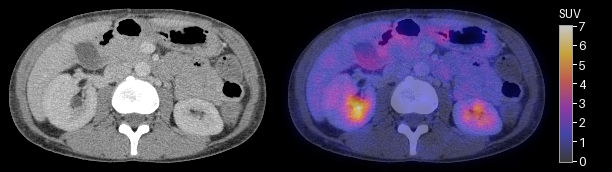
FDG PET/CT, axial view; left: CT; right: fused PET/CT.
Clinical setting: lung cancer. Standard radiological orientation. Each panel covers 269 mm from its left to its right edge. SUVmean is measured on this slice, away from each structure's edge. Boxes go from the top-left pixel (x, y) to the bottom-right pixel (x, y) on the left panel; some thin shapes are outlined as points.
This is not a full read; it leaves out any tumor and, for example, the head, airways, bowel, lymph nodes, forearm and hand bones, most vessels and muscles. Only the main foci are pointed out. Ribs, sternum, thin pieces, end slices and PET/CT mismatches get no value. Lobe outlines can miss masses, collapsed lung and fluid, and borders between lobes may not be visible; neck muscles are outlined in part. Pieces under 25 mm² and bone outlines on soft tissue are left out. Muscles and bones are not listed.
Abdomen.
| Structure | Location | Uptake |
|---|---|---|
| gallbladder | (75, 41) to (98, 63) | SUVmean 2.0 |
| left kidney | (173, 98) to (222, 134) | SUVmean 2.6 |
| right kidney | (44, 74) to (95, 130) | SUVmean 2.9 |
| liver | outline (98, 21) (111, 23) (92, 40) (75, 44) (78, 62) (59, 71) (46, 86) (44, 116) (38, 119) (30, 108) (27, 81) (39, 55) (70, 29) and (155, 20) to (183, 26) | SUVmean 1.6 |
| pancreas | (110, 38) to (148, 60) | SUVmean 1.8 |
| stomach | (141, 23) to (220, 56) | SUVmean 1.3 |
| aorta | (135, 61) to (149, 76) | - |
| inferior vena cava | (104, 63) to (129, 80) | SUVmean 1.2 |
On PET there is increased uptake at (195, 106) to (201, 115), in or next to the left kidney (peak SUV 4.5 in this picture). On PET there is increased uptake at (67, 97) to (88, 120), in or next to the right kidney (peak SUV 6.7 in this picture).